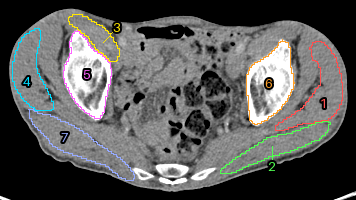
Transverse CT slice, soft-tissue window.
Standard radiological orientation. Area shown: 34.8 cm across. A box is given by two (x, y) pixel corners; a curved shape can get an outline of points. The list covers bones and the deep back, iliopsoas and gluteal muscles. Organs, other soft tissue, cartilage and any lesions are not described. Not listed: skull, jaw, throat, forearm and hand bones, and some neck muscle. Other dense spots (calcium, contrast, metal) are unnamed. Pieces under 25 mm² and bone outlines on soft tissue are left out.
Pelvic level.
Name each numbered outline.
1: left gluteus medius
2: left gluteus maximus
3: right iliopsoas
4: right gluteus medius
5: right ilium and acetabulum
6: left ilium and acetabulum
7: right gluteus maximus
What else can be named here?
Sacrum: (157, 164)-(187, 184) and (191, 168)-(214, 180) and (134, 168)-(153, 178)
Left gluteus minimus: outline (302, 39) (308, 42) (313, 78) (297, 106) (282, 118) (275, 118) (297, 83) (300, 66) (298, 42)
Right gluteus minimus: (40, 28)-(74, 107)
Left iliopsoas: (245, 24)-(293, 61)